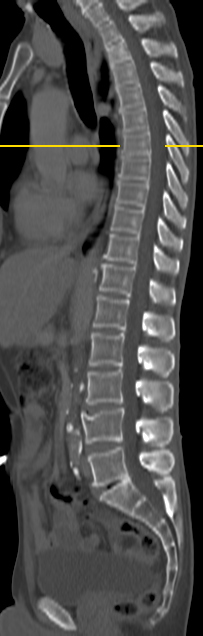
Sagittal CT along the spine; the yellow line, broken over the vertebra, marks the level of the next picture.
The line runs through the body of T7.
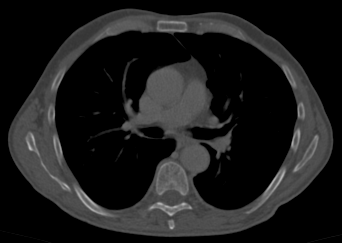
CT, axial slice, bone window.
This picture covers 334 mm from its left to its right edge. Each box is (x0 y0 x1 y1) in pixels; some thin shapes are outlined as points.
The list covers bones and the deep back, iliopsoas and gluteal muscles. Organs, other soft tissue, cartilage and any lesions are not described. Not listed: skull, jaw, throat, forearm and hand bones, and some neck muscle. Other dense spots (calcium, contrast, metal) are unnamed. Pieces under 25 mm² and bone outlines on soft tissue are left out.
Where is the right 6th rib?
At (53 136 61 166).
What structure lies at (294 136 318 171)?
Left scapula.
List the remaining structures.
Right 7th rib: (75 187 115 215)
Right deep back muscles: (136 212 166 228)
Part of T6: (168 219 174 228)
Left 5th rib: (298 102 304 120)
Left 4th rib: (282 65 295 88)
Right scapula: outline 29,133 34,137 36,148 47,170 65,183 70,190 63,189 42,166 37,154 28,148 26,136
Left 7th rib: (245 169 284 212)
Right 4th rib: (51 70 63 91)
Right 5th rib: (48 107 54 123)
Left deep back muscles: (176 213 215 229)
Sternum: (156 20 187 31)
Left 6th rib: (292 129 298 151)
T7 vertebra: (156 161 187 195) and (139 201 191 217)